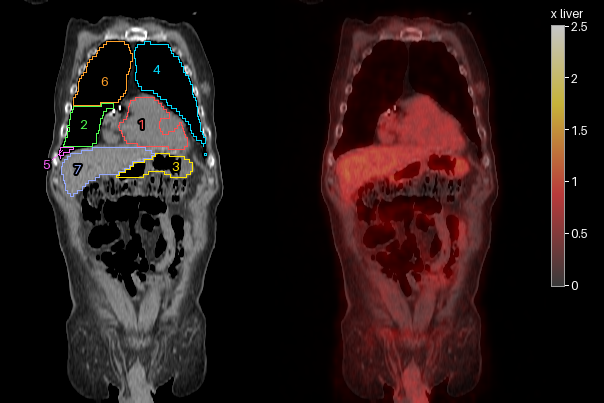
PET/CT with FDG, coronal slice; CT on the left, PET fused with CT on the right.
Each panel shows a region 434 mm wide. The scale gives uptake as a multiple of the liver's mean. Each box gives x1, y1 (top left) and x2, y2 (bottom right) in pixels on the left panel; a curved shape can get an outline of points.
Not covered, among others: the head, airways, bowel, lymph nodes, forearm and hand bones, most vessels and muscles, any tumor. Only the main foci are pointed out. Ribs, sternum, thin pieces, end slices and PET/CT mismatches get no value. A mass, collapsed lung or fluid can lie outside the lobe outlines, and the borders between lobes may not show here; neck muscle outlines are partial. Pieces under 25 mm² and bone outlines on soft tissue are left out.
The plane lies in the front part of the trunk.
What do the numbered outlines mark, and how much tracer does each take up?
1: right ventricle, mean uptake 0.7 times the liver's
2: right middle lobe, mean uptake 0.2 times the liver's
3: stomach, mean uptake 0.7 times the liver's
4: left upper lobe, mean uptake 0.1 times the liver's
5: right lower lobe
6: right upper lobe, mean uptake 0.2 times the liver's
7: liver, mean uptake on this slice 0.9 times the whole liver's mean
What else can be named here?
Myocardium: x1=160 y1=116 x2=178 y2=133
Right atrium: x1=103 y1=116 x2=113 y2=124 and x1=104 y1=131 x2=111 y2=140
Left ventricle: x1=167 y1=122 x2=176 y2=130
Sternum: x1=125 y1=28 x2=146 y2=40
Right ribs: x1=79 y1=66 x2=85 y2=74 and x1=70 y1=84 x2=76 y2=93 and x1=65 y1=103 x2=71 y2=111 and x1=61 y1=125 x2=67 y2=136
Left ribs: x1=185 y1=66 x2=190 y2=74 and x1=193 y1=87 x2=197 y2=96 and x1=198 y1=106 x2=203 y2=115 and x1=203 y1=128 x2=210 y2=136 and x1=209 y1=156 x2=213 y2=165